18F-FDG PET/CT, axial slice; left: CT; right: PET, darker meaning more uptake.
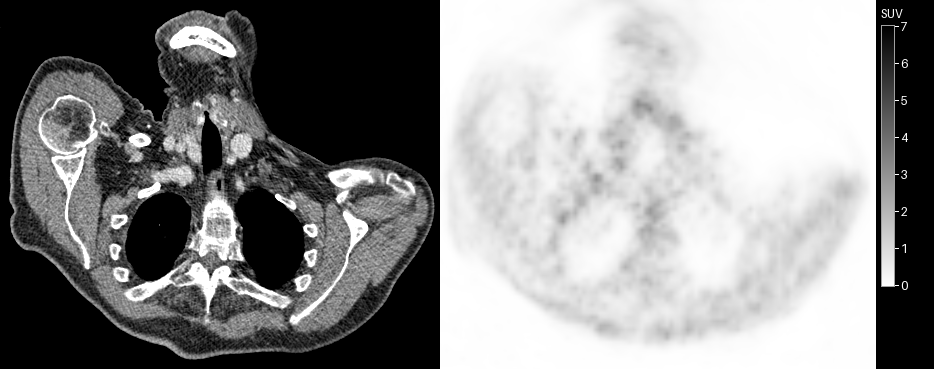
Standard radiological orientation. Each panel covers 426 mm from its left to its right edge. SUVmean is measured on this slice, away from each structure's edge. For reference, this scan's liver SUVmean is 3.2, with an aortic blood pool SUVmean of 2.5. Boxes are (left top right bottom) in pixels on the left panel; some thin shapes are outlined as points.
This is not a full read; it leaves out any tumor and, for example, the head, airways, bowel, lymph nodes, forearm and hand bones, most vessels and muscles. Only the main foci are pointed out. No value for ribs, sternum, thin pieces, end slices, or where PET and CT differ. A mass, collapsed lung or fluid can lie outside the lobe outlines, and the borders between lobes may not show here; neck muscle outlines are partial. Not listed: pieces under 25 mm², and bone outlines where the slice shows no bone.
Lower neck and top of the chest.
Left upper lobe, (238 190 301 287), SUVmean about 0.2, well below the liver. Right upper lobe (127 194 189 278): SUVmean about 0.4, well below the liver. The left deep back muscles are at (213 288 244 320), SUVmean about 0.8. Right deep back muscles, (168 287 203 315), SUVmean about 0.6. Left clavicle (329 169 373 189): SUVmean about 0.3. The right clavicle is at (129 134 149 146). The right humerus is at (38 95 97 154), SUVmean about 0.5. The left scapula is at outline 343,190 349,190 342,203 347,205 351,214 360,217 374,207 380,215 351,248 344,271 334,286 296,324 295,316 322,294 344,264 349,231 342,211 336,208 339,204 337,197 and (382 173 414 203), SUVmean about 1.4. Right scapula, outline 84,147 84,162 70,193 67,216 73,231 87,248 87,267 81,245 74,240 65,219 67,189 52,161 56,154 70,155 and (99 122 106 133), SUVmean about 0.9. Vertebrae (parts of four levels) (204 199 232 216) and (201 216 234 244) and (199 241 229 260) and outline 195,262 206,270 207,282 212,280 215,270 226,265 229,268 227,276 241,282 241,292 227,286 223,278 218,278 207,310 207,299 198,284 175,286 176,279 191,270: SUVmean about 1.5. The right ribs are at (139 184 160 196) and (112 214 126 227) and (110 244 120 258) and (115 267 127 281) and outline 174,270 185,275 183,283 169,283 138,300 127,297 128,290. Left ribs at (275 194 295 209) and (304 225 315 236) and (304 250 315 266) and (295 274 311 290) and (238 279 288 307).